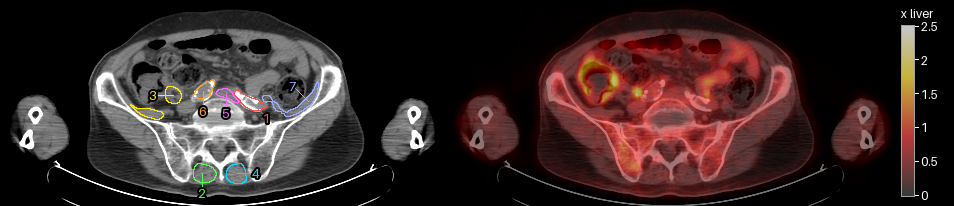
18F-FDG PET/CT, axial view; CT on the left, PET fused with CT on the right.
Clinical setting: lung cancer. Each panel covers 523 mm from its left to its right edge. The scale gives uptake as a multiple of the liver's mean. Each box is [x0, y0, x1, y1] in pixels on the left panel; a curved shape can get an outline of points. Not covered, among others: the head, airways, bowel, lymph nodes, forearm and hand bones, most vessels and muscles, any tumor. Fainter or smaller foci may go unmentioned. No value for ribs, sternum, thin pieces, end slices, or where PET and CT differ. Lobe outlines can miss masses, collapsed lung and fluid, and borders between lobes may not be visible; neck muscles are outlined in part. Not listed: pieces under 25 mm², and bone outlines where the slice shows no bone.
Pelvis.
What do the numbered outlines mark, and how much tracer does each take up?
1: left iliac artery
2: right deep back muscles, mean uptake 0.4 times the liver's
3: right psoas and iliacus, mean uptake 0.5 times the liver's
4: left deep back muscles, mean uptake 0.3 times the liver's
5: left iliac vein
6: right iliac artery
7: left iliopsoas
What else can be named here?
Right iliac vein: [178, 99, 194, 114]
Left gluteus maximus: [272, 149, 307, 177]; mean uptake 0.3 times the liver's
Right gluteus maximus: [136, 153, 167, 179]; mean uptake 0.3 times the liver's
Left gluteus medius: outline 339,94 342,95 342,104 328,126 294,150 280,153 287,134; mean uptake 0.3 times the liver's
Right gluteus medius: outline 103,103 116,108 148,132 157,142 160,155 142,149 125,138 102,111 100,106; mean uptake 0.4 times the liver's
Left ilium: outline 327,65 339,71 337,93 284,131 267,174 260,180 253,180 248,170 250,155 268,136 272,123 291,119 309,107 319,91 322,68; mean uptake 0.7 times the liver's
Right ilium: outline 105,72 112,75 118,93 133,111 147,120 168,124 171,137 189,159 191,173 186,181 180,181 172,175 158,139 147,125 124,109 99,100 96,81; mean uptake 0.9 times the liver's
Sacrum: [169, 121, 270, 178]; mean uptake 0.8 times the liver's
Vertebra: [194, 98, 242, 117]; mean uptake 0.7 times the liver's
Further areas of uptake in the abdomen or pelvis: [162, 77, 164, 84]; peak uptake 2.2 times the liver's mean.